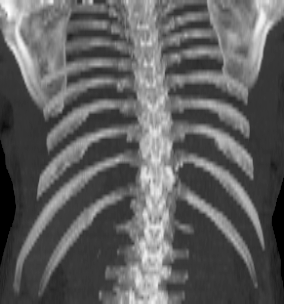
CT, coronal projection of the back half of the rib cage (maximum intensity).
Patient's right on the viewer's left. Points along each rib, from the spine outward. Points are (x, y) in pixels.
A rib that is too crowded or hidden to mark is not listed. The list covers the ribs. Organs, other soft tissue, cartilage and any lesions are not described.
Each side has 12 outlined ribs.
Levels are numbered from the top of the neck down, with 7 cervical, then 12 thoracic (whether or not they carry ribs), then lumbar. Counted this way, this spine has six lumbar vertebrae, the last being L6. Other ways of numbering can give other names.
Right 3rd rib: (109, 1)
Right 4th rib: (110, 12)
Right 5th rib: (113, 28) (91, 24) (71, 26)
Right 6th rib: (116, 45) (94, 41) (75, 47)
Right 7th rib: (120, 64) (99, 62) (78, 67)
Right 8th rib: (122, 80) (101, 82) (80, 87)
Right 9th rib: (123, 105) (103, 105) (82, 113)
Right 10th rib: (125, 130) (105, 132) (84, 143)
Right 11th rib: (126, 155) (105, 164) (84, 177)
Right 12th rib: (125, 192) (104, 201) (82, 220)
Left 4th rib: (188, 1)
Left 5th rib: (171, 25) (190, 16)
Left 6th rib: (173, 39) (193, 32) (214, 35)
Left 7th rib: (176, 55) (197, 51) (218, 53)
Left 8th rib: (180, 78) (200, 76) (221, 79)
Left 9th rib: (181, 102) (202, 103) (224, 110)
Left 10th rib: (183, 126) (205, 130) (226, 142)
Left 11th rib: (184, 155) (205, 164) (226, 180)
Left 12th rib: (183, 192) (204, 205) (223, 223)